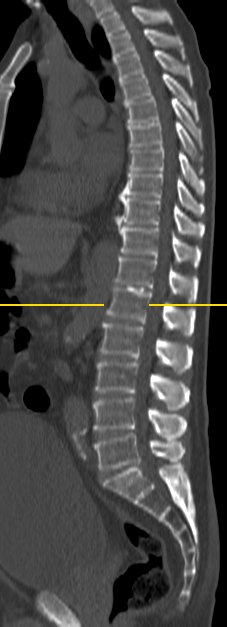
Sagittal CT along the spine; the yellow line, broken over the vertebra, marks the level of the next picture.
The slice is at L1.
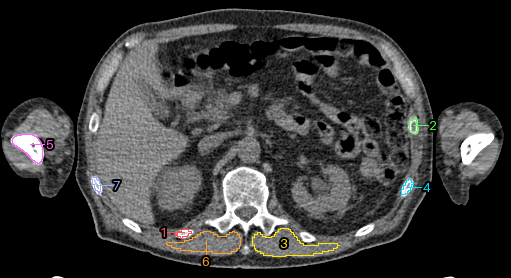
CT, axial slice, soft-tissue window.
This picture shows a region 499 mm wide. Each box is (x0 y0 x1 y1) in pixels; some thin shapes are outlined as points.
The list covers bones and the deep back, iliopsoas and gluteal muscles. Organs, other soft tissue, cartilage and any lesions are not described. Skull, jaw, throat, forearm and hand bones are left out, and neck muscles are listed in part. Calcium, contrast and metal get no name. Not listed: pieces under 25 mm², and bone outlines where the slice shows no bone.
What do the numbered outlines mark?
1: right 12th rib
2: left 9th rib
3: left deep back muscles
4: left 10th rib
5: right humerus
6: right deep back muscles
7: right 10th rib
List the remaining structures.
L1 vertebra: (206 166 287 235)
Left 11th rib: (357 225 373 235)
Left 12th rib: (301 232 314 241)
Right 9th rib: (89 112 97 130)
Right 11th rib: (123 219 139 231)
Left humerus: (461 133 492 163)
Right psoas: (212 197 220 210)